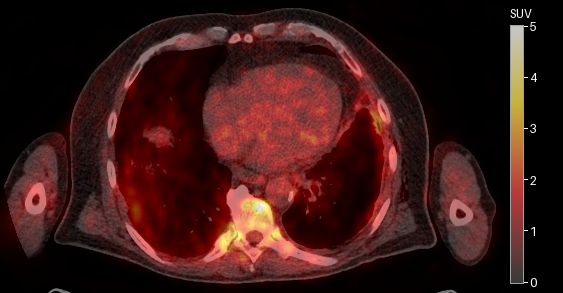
FDG PET/CT, axial slice; PET fused with CT.
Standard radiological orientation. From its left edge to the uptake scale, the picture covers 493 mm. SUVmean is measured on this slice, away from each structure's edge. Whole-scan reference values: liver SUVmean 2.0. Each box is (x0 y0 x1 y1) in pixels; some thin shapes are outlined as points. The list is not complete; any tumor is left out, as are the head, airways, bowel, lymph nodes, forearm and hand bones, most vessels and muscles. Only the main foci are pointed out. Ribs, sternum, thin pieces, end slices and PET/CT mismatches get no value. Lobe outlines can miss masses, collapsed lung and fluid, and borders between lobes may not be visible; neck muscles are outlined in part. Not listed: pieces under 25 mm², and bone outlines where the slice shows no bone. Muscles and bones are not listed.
The slice passes through the chest.
Liver: (151 131 162 141). The left lower lobe is at (283 168 374 247) and (311 185 317 192), SUVmean about 0.5, well below the liver. Right lower lobe, (118 134 230 258), SUVmean about 0.9, below the liver. Right middle lobe, (115 46 225 159), SUVmean about 0.5, well below the liver. Left upper lobe (317 109 382 201): SUVmean about 0.6, well below the liver. Myocardium outline 318,76 330,77 339,85 344,99 342,118 325,150 308,161 294,161 292,157 313,145 331,124 337,107 335,89 321,82 298,96 263,131 258,122 264,112 291,89: SUVmean about 1.5, below the liver. Left atrium, (249 136 291 170), SUVmean about 1.4, below the liver. The right atrium is at (203 91 256 155), SUVmean about 1.4, below the liver. Left ventricle (264 83 336 156): SUVmean about 1.4, below the liver. Right ventricle, (229 62 320 122), SUVmean about 1.2, below the liver. Aorta, (266 177 293 207), SUVmean about 1.5, below the liver. Inferior vena cava at (214 143 242 158).